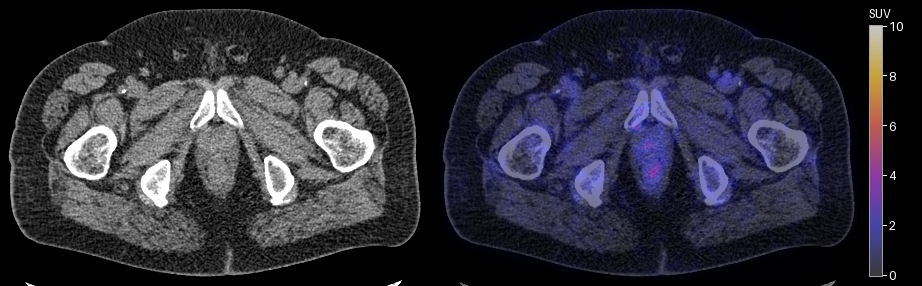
PET/CT with FDG, transverse slice; left: CT; right: fused PET/CT.
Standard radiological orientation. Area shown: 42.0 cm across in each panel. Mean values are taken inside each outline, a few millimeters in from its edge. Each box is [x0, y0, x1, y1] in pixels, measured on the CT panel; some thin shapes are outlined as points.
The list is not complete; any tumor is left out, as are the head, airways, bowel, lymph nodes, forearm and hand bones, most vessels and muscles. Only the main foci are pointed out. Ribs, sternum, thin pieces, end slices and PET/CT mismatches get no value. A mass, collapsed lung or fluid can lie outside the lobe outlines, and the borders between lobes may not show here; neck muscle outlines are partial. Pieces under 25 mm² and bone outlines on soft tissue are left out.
The slice passes through the pelvis.
[{"structure": "left gluteus maximus", "location": "[254, 173, 381, 244]", "uptake": "SUVmean 0.5"}, {"structure": "right gluteus maximus", "location": "[58, 181, 199, 250]", "uptake": "SUVmean 0.5"}, {"structure": "left iliopsoas", "location": "[308, 90, 331, 115]", "uptake": "SUVmean 1.0"}, {"structure": "right iliopsoas", "location": "[97, 97, 120, 124]", "uptake": "SUVmean 0.8"}, {"structure": "left ischium", "location": "[265, 156, 293, 204]", "uptake": "SUVmean 1.5"}, {"structure": "left pubic bone", "location": "[217, 88, 242, 129]", "uptake": "SUVmean 1.5"}, {"structure": "right ischium", "location": "[141, 161, 170, 206]", "uptake": "SUVmean 1.4"}, {"structure": "right pubic body", "location": "[191, 90, 214, 130]", "uptake": "SUVmean 1.9"}, {"structure": "left femur", "location": "[313, 119, 374, 171]", "uptake": "SUVmean 0.8"}, {"structure": "right femur", "location": "[64, 125, 116, 179]", "uptake": "SUVmean 0.9"}]